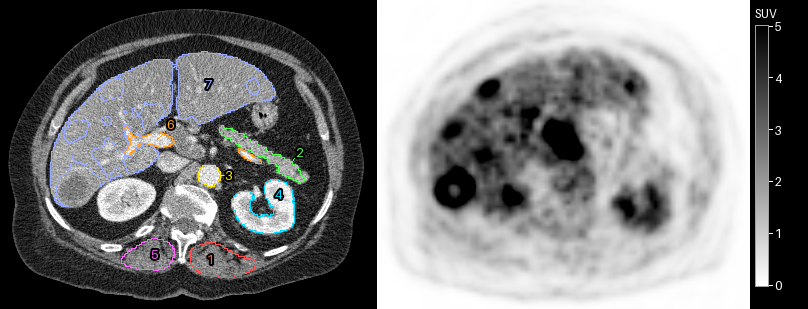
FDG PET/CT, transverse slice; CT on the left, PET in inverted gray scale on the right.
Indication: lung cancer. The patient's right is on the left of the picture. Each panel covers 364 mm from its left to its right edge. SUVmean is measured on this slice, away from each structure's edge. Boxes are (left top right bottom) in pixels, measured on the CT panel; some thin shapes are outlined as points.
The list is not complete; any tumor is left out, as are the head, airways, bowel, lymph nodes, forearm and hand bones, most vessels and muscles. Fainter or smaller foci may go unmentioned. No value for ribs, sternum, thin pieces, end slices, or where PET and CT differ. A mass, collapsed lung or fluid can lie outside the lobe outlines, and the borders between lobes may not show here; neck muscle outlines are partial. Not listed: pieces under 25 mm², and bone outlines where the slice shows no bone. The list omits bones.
Abdominal level.
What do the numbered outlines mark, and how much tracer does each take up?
1: left paraspinal muscles, mean SUV 1.1
2: pancreas, mean SUV 1.6
3: aorta, mean SUV 3.4
4: left kidney, mean SUV 3.7
5: right paraspinal muscles, mean SUV 0.9
6: portal or splenic vein
7: liver, mean SUV 2.9 away from the focus
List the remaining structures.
Right kidney: (98 177 155 221); mean SUV 4.0
Stomach with its contents: (251 101 277 130); mean SUV 2.0; within 1 cm of its outline or inside it: SUV up to 4.4 here
IVC: (158 151 186 172); mean SUV 3.2
On PET there is increased uptake at (240 198 257 218) and (263 188 281 219), in or next to the left kidney (highest among them: peak above the display maximum of SUV 5). On PET there is increased uptake at (124 184 147 209), in or next to the right kidney (peak above the display maximum of SUV 5).
A focus of increased uptake lies at the edge of the portal or splenic vein, at (144 133 150 142); peak above the display maximum of SUV 5. Focal uptake in the portal or splenic vein, at (129 135 137 141): peak above the display maximum of SUV 5. There is a focus of increased uptake at the edge of the liver (SUV up to 4.7 here), at (127 109 134 115).
There is also increased uptake at (164 118 206 161), (57 165 98 208), (143 106 162 130), (95 145 120 164), (102 80 122 98) and (66 122 85 139) (brightest of these: peak above the display maximum of SUV 5).